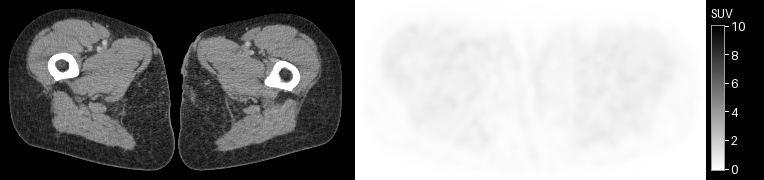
[18F]FDG PET/CT, axial slice; left: CT; right: PET, darker meaning more uptake.
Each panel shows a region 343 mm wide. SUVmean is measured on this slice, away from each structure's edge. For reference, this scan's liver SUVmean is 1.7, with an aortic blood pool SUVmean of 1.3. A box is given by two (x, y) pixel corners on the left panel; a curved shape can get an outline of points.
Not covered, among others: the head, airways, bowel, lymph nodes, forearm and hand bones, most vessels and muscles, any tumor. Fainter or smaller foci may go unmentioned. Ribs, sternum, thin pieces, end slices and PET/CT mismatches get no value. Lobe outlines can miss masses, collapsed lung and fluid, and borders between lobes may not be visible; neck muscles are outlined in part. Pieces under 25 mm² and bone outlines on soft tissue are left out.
Upper thighs.
On this slice:
- Left gluteus maximus: (220, 101)-(296, 148); mean SUV 0.6
- Right gluteus maximus: (51, 95)-(130, 145); mean SUV 0.5
- Left femur: (264, 61)-(299, 90); mean SUV 0.7
- Right femur: (48, 53)-(79, 80); mean SUV 0.5